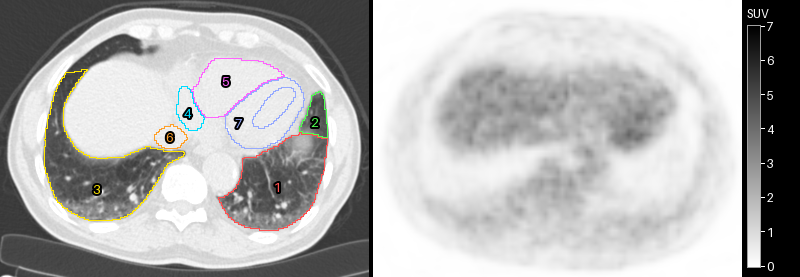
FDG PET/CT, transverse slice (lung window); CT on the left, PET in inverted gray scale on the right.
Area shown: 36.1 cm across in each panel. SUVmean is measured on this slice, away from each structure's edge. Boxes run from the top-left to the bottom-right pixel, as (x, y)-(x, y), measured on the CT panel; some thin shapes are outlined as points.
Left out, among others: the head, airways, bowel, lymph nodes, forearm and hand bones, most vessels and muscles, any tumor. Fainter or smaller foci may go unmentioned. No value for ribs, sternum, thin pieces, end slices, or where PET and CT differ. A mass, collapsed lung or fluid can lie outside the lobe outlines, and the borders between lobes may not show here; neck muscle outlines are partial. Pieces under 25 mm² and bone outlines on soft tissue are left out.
Level of the lung bases and upper abdomen.
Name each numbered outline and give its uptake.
1: left lower lobe, SUVmean 0.7
2: left upper lobe
3: right lower lobe, SUVmean 0.7
4: right atrium, SUVmean 1.9
5: right ventricle, SUVmean 1.9
6: inferior vena cava, SUVmean 2.2
7: myocardium, SUVmean 2.7
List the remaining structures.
Liver: (65, 61)-(170, 154); SUVmean 2.6
Right middle lobe: outline (121, 34) (138, 38) (145, 47) (158, 46) (158, 50) (141, 56) (117, 54) (89, 68) (67, 71) (97, 44); SUVmean 0.4
Left ventricle: (253, 88)-(294, 127)
Aorta: (202, 152)-(237, 190); SUVmean 1.9
Left deep back muscles: (187, 226)-(244, 253); SUVmean 1.2
Right deep back muscles: (116, 220)-(173, 247); SUVmean 1.0
Vertebra: (162, 166)-(206, 203) and (156, 211)-(206, 230); SUVmean 2.1
Right ribs: (48, 61)-(69, 90) and (37, 115)-(46, 140) and (36, 157)-(44, 183) and (50, 198)-(75, 224) and (91, 223)-(118, 231)
Left ribs: (307, 66)-(329, 93) and (328, 118)-(335, 145) and (324, 163)-(330, 188) and (291, 208)-(317, 233) and (248, 232)-(275, 242)